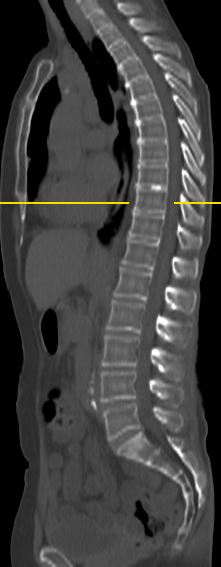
Sagittal CT along the spine; the yellow line, broken over the vertebra, marks the level of the next picture.
The line crosses the T10 vertebral body.
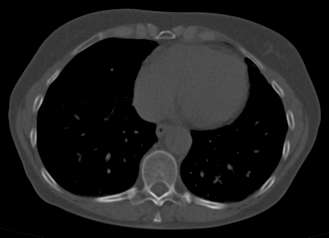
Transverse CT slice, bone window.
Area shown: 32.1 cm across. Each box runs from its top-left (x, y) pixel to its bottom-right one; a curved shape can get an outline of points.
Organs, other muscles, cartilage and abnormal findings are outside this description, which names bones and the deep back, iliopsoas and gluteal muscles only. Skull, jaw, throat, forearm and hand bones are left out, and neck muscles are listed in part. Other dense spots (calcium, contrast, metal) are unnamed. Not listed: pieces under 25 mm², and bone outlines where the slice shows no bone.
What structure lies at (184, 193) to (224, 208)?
Left rib 10.
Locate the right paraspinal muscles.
At (112, 203) to (154, 219).
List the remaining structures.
Part of T9: (155, 211) to (160, 220)
Right rib 9: (42, 169) to (60, 191)
Left rib 7: (287, 110) to (294, 129)
Right rib 10: (96, 188) to (136, 201)
T10: (130, 150) to (186, 205)
Right rib 6: (47, 70) to (58, 85)
Sternum: (156, 32) to (174, 37)
Right rib 5: (73, 33) to (101, 53)
Left rib 6: (272, 81) to (283, 97)
Left rib 8: (282, 141) to (289, 159)
Right rib 7: (33, 95) to (41, 113)
Left rib 5: (242, 50) to (263, 68)
Right rib 8: (30, 129) to (35, 148)
Left rib 9: (255, 177) to (274, 196)
Left paraspinal muscles: (164, 204) to (211, 220)